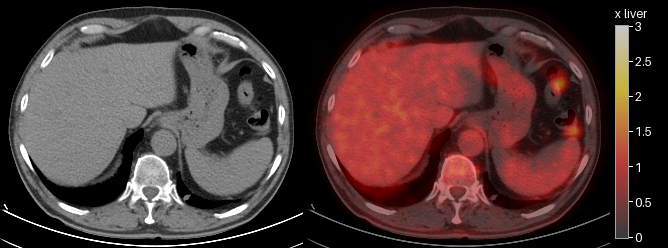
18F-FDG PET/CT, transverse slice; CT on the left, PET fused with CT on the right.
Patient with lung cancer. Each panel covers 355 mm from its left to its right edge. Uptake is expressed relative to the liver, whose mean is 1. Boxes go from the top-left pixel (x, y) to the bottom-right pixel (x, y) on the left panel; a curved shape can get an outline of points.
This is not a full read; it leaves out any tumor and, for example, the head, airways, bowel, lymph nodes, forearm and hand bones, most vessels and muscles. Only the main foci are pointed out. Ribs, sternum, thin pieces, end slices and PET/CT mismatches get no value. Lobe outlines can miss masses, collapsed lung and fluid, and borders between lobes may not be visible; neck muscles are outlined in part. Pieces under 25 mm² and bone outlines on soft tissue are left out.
Level of the lung bases and upper abdomen.
| Structure | Location | Uptake |
|---|---|---|
| liver | (24, 41) to (179, 185) | here 1.0 times the whole liver's mean |
| left lower lobe | outline (178, 174) (183, 186) (193, 195) (210, 201) (229, 201) (213, 208) (202, 208) (188, 203) (188, 197) (180, 195) | - |
| right lower lobe | outline (139, 131) (142, 131) (141, 139) (131, 150) (131, 163) (124, 186) (114, 198) (104, 203) (84, 205) (61, 199) (48, 189) (35, 168) (46, 181) (57, 187) (91, 187) (107, 181) (119, 172) (124, 162) (126, 142) | mean uptake 0.4 times the liver's |
| spleen | (185, 137) to (273, 194) | mean uptake 0.8 times the liver's |
| stomach | (165, 42) to (228, 148) | mean uptake 0.6 times the liver's |
| aorta | (151, 129) to (175, 155) | mean uptake 0.8 times the liver's |
| inferior vena cava | (124, 117) to (137, 127) | - |
| left deep back muscles | (155, 207) to (206, 228) | mean uptake 0.3 times the liver's |
| right deep back muscles | (93, 205) to (144, 227) | mean uptake 0.3 times the liver's |
| vertebrae (parts of two levels) | (130, 155) to (169, 205) and (146, 203) to (153, 223) | mean uptake 1.1 times the liver's |
| right ribs | (41, 49) to (52, 67) and (21, 94) to (27, 111) and (20, 144) to (32, 169) and (120, 182) to (132, 199) and (59, 203) to (88, 214) | - |
| left ribs | (263, 63) to (274, 77) and (279, 106) to (284, 123) and (268, 155) to (280, 177) and (170, 185) to (181, 203) and (215, 205) to (247, 217) | - |